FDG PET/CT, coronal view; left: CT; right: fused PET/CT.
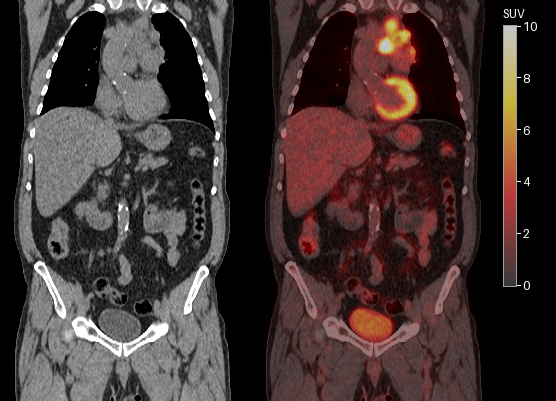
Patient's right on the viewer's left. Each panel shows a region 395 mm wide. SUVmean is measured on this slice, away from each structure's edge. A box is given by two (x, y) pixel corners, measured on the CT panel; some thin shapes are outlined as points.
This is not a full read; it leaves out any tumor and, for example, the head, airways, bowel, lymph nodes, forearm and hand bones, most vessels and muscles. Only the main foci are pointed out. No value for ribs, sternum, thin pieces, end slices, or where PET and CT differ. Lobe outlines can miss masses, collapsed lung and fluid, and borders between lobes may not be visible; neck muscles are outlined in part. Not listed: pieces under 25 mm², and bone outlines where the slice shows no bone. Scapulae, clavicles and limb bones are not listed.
The plane lies in the middle of the trunk.
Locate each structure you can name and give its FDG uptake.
Right kidney at (75, 206)-(82, 213). Liver, (34, 105)-(140, 216), mean SUV 2.0. Lower lobe of the left lung outline (190, 99) (201, 99) (201, 102) (206, 103) (206, 106) (209, 107) (211, 126) (214, 127) (214, 132) (212, 132) (209, 125) (205, 125) (201, 121) (185, 119) (184, 117) (169, 117) (168, 119) (161, 117) (184, 111) (185, 105) (190, 102) and (202, 92)-(204, 96): mean SUV 0.4, well below the liver. The middle lobe of the right lung is at (40, 71)-(97, 111), mean SUV 0.5, well below the liver. Upper lobe of the left lung (152, 11)-(206, 113): mean SUV 0.6, well below the liver. Upper lobe of the right lung (52, 11)-(105, 72): mean SUV 0.5, well below the liver. Pancreas, (139, 156)-(168, 170) and (95, 180)-(110, 200), mean SUV 1.7, similar to the liver. Stomach with its contents, (136, 124)-(171, 151), mean SUV 1.9, similar to the liver. The heart muscle is at outline (139, 79) (152, 79) (158, 82) (165, 92) (165, 108) (151, 119) (134, 119) (125, 110) (125, 105) (127, 105) (129, 110) (136, 114) (147, 114) (154, 111) (159, 104) (157, 90) (147, 83) (136, 83), mean SUV 6.8, well above the liver. The left atrium is at (125, 96)-(131, 102). The right atrium is at (94, 77)-(121, 115), mean SUV 1.4, below the liver. Left ventricle, (124, 82)-(158, 113), mean SUV 3.5, above the liver. The aorta is at (103, 32)-(127, 87) and (119, 201)-(127, 237), mean SUV 1.4, below the liver. Left iliac or femoral artery: (153, 298)-(159, 304). The right iliac or femoral artery is at (113, 240)-(121, 250) and (87, 292)-(92, 297). Left iliac or femoral vein: (153, 304)-(160, 318). The right iliac or femoral vein is at (84, 298)-(89, 310). IVC: (106, 114)-(112, 125). Portal or splenic vein: (136, 167)-(145, 171). Pulmonary artery (122, 52)-(137, 70): mean SUV 1.4, below the liver. The right gluteus medius is at (34, 298)-(36, 301). Left gluteus minimus: (197, 285)-(206, 297). The right gluteus minimus is at (37, 277)-(49, 312), mean SUV 0.8. Left iliopsoas muscle (159, 272)-(196, 353): mean SUV 0.8. Right iliopsoas muscle (50, 272)-(82, 316) and (47, 339)-(64, 361): mean SUV 0.8. The left pelvic bone is at outline (160, 322) (168, 324) (168, 329) (165, 333) (160, 334) (154, 340) (141, 344) (128, 355) (124, 355) (123, 343) (132, 341) (143, 334) (150, 324) (159, 324) and outline (202, 264) (206, 266) (207, 274) (201, 279) (196, 289) (189, 312) (183, 314) (187, 296) (195, 282) (197, 270), mean SUV 1.2. The right pelvic bone is at outline (75, 317) (89, 319) (100, 332) (121, 343) (121, 353) (119, 355) (113, 353) (97, 340) (89, 340) (84, 336) (77, 336) (72, 323) and outline (38, 260) (43, 262) (53, 286) (60, 296) (65, 311) (64, 318) (57, 314) (54, 308) (54, 298) (42, 275) (34, 267) (35, 262), mean SUV 1.2. Right ribs: (89, 4)-(104, 12) and (70, 17)-(76, 23) and (58, 37)-(63, 46) and (52, 52)-(56, 61) and (46, 69)-(50, 78) and (42, 86)-(46, 95) and (37, 103)-(41, 113) and (30, 127)-(34, 138) and (28, 154)-(31, 162) and (26, 182)-(29, 188). Left ribs: (152, 4)-(167, 12) and (179, 19)-(185, 25) and (192, 37)-(196, 46) and (197, 56)-(201, 65) and (202, 73)-(206, 81) and (205, 92)-(210, 100) and (209, 109)-(214, 119) and (216, 133)-(218, 140) and (213, 157)-(217, 166) and (212, 186)-(215, 192).
An area of increased uptake lies in the chest, left of the midline, next to the upper lobe of the left lung, covering (125, 17)-(165, 63); peak above the display maximum of SUV 10.
There is also increased uptake at (100, 309)-(138, 336) (SUV up to 5.6 here).